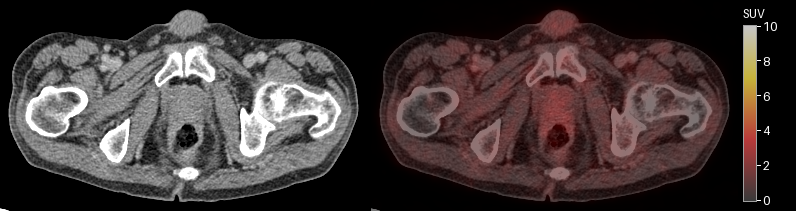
18F-FDG PET/CT, axial view; left: CT; right: fused PET/CT.
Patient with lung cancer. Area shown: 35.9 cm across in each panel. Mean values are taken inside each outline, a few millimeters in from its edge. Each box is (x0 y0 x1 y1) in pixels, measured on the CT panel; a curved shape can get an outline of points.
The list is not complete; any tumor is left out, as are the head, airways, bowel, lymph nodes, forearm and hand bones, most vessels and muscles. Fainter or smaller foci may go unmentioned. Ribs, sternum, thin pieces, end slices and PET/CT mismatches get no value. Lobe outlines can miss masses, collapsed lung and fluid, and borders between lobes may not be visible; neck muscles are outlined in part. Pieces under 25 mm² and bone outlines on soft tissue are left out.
Pelvis.
Left femoral artery at (257 51 267 61). Left femoral vein: (243 54 256 66). The left gluteus maximus is at (203 141 330 187), SUVmean about 0.8. Right gluteus maximus, outline 31,137 82,148 117,167 157,168 167,180 155,186 100,177 70,164 47,160 34,149, SUVmean about 0.7. Left iliopsoas (266 59 299 78): SUVmean about 1.1. The right iliopsoas is at (74 68 96 87), SUVmean about 1.0. Left acetabulum and ischium (240 107 274 157): SUVmean about 1.0. Left pubic bone (184 45 214 81): SUVmean about 1.4. The right ischium is at (100 119 128 161), SUVmean about 0.9. The right pubic bone is at (155 51 182 86), SUVmean about 1.1. The coccyx or lowest sacrum is at (178 167 197 178). Left femur (255 81 340 137): SUVmean about 0.6. Right femur (25 86 87 136): SUVmean about 0.5.